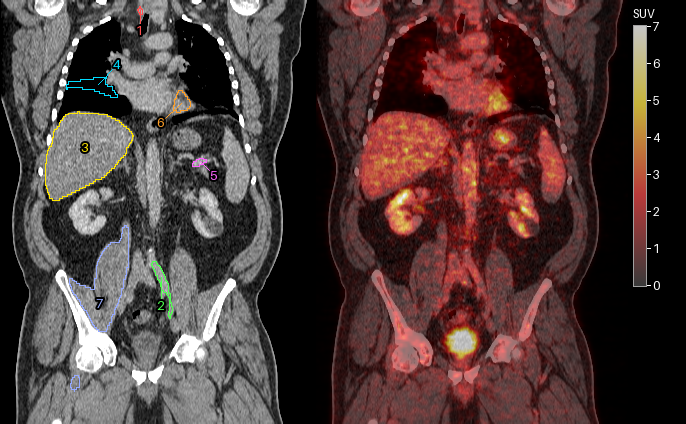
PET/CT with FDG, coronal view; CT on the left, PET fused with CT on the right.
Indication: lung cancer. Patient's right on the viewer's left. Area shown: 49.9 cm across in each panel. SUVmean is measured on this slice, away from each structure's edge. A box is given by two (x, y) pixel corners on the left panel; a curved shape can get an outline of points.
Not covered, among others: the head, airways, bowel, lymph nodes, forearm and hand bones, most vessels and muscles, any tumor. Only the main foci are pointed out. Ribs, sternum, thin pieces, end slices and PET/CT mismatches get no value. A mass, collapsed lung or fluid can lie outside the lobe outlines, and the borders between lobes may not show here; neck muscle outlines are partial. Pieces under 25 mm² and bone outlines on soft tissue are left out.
The plane lies in the middle of the trunk.
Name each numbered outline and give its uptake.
1: right lobe of the thyroid
2: left iliac artery, mean SUV 2.1
3: liver, mean SUV 2.7
4: middle lobe of the right lung, mean SUV 0.8
5: portal or splenic vein
6: heart muscle, SUV up to 5.3 here
7: right iliopsoas muscle, mean SUV 0.8
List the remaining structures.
Left adrenal: (169, 158)-(181, 172)
Right adrenal: (115, 156)-(128, 173)
Bladder: (132, 330)-(159, 354); peak above the display maximum of SUV 7
Left kidney: (191, 188)-(222, 237); mean SUV 2.7
Right kidney: (68, 188)-(111, 234); mean SUV 3.9
Lower lobe of the left lung: (172, 113)-(196, 123) and outline (208, 109) (224, 109) (225, 111) (234, 111) (237, 116) (237, 119) (234, 115) (230, 115) (229, 113) (205, 112)
Lower lobe of the right lung: (58, 88)-(129, 121); mean SUV 0.3
Upper lobe of the left lung: (175, 21)-(232, 110); mean SUV 0.8
Upper lobe of the right lung: (68, 21)-(120, 80); mean SUV 0.8
Pancreas: (200, 167)-(207, 177)
Spleen: (221, 128)-(248, 202); mean SUV 2.3
Stomach with its contents: (171, 129)-(201, 149); mean SUV 3.4; in or next to it: SUV up to 6.9 here
Left lobe of the thyroid: (151, 9)-(162, 22) and (158, 0)-(160, 5); mean SUV 2.0
Left atrium: (129, 77)-(171, 112); mean SUV 2.1
Aorta: (144, 139)-(161, 226) and (144, 34)-(171, 48) and (147, 248)-(154, 262); mean SUV 2.5 away from the focus
Right common iliac artery: (144, 263)-(150, 271)
Left common iliac vein: (141, 270)-(154, 286)
Left external iliac vein: (169, 317)-(178, 331)
Right iliac vein: outline (131, 270) (140, 270) (139, 279) (128, 296) (125, 307) (119, 314) (118, 306) (127, 288); mean SUV 2.0
IVC: (131, 251)-(142, 269)
Pulmonary artery: (127, 53)-(168, 78); mean SUV 2.0
Left gluteus medius: (232, 293)-(246, 333); mean SUV 0.6
Right gluteus medius: (34, 285)-(62, 354); mean SUV 0.6
Left gluteus minimus: (219, 298)-(231, 340); mean SUV 0.7
Right gluteus minimus: (62, 296)-(74, 346); mean SUV 0.7
Left iliopsoas muscle: (171, 250)-(224, 331) and (209, 349)-(224, 382); mean SUV 0.8
Left pelvic bone around the acetabulum: (169, 334)-(198, 361); mean SUV 1.6
Left iliac bone: outline (229, 278) (234, 280) (234, 286) (224, 296) (215, 321) (213, 335) (206, 340) (202, 334) (204, 333) (208, 315) (218, 301); mean SUV 1.8
Left pubis: (148, 364)-(163, 382); mean SUV 1.6
Right iliac bone and acetabulum: outline (60, 268) (67, 278) (70, 292) (75, 296) (92, 327) (98, 332) (106, 334) (114, 343) (117, 357) (112, 365) (105, 363) (102, 352) (80, 344) (79, 330) (77, 329) (73, 311) (68, 298) (55, 279) (55, 274); mean SUV 1.8
Right pubis: (132, 370)-(145, 384); mean SUV 1.9
Left clavicle: (192, 0)-(199, 3)
Right clavicle: (96, 0)-(105, 5)
Left femur: (195, 347)-(204, 359)
Right femur: (76, 343)-(101, 372) and (52, 418)-(61, 423); mean SUV 1.4
Left humerus: (230, 0)-(258, 16); mean SUV 1.1
Right humerus: (35, 0)-(62, 16); mean SUV 1.3
Right ribs: (99, 17)-(109, 23) and (83, 26)-(92, 33) and (72, 39)-(76, 46) and (68, 53)-(72, 59) and (62, 68)-(67, 72) and (60, 79)-(64, 85) and (57, 92)-(62, 98) and (51, 109)-(55, 121) and (47, 135)-(50, 145) and (38, 169)-(41, 175)
Left ribs: (182, 15)-(190, 22) and (204, 24)-(209, 31) and (218, 38)-(222, 44) and (224, 53)-(229, 59) and (229, 68)-(232, 74) and (232, 81)-(236, 87) and (233, 96)-(238, 104) and (239, 114)-(243, 127) and (246, 144)-(249, 153) and (251, 176)-(255, 183)
Increased uptake in or close to the left kidney lies at (194, 212)-(196, 215), (202, 223)-(207, 232) and (204, 206)-(214, 215); brightest of these: peak above the display maximum of SUV 7. On PET there is increased uptake at (74, 189)-(92, 207) and (79, 210)-(91, 232), in or next to the right kidney (brightest of these: peak above the display maximum of SUV 7).
Focal uptake in the aorta, at (155, 180)-(159, 185): SUV up to 5.7 here.